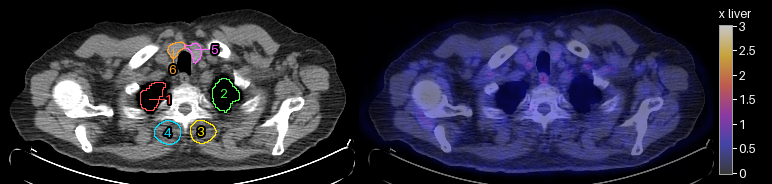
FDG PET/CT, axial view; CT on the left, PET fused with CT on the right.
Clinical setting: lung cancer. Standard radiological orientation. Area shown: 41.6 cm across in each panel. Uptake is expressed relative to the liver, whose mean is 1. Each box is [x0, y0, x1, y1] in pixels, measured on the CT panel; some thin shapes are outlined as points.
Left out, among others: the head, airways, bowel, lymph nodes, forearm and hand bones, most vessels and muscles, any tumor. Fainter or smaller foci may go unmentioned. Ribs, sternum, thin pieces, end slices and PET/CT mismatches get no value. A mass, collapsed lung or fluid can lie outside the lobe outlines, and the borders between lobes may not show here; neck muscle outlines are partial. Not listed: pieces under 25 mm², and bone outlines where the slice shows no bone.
Lower neck and top of the chest.
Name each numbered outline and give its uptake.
1: right upper lobe
2: left upper lobe
3: left deep back muscles, mean uptake 0.4 times the liver's
4: right deep back muscles, mean uptake 0.4 times the liver's
5: left thyroid lobe
6: right thyroid lobe
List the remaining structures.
Left clavicle: [210, 41, 230, 58]
Right clavicle: [130, 46, 156, 68]
Right humerus: [52, 80, 85, 110]; mean uptake 0.2 times the liver's
Left scapula: outline 295,96 300,97 303,104 300,109 289,114 282,152 275,154 273,149 278,130 274,124 265,124 277,113 284,100; mean uptake 0.3 times the liver's
Right scapula: [64, 96, 112, 118] and [75, 125, 90, 151]; mean uptake 0.4 times the liver's
Vertebrae (parts of two levels): [173, 84, 199, 98] and [156, 98, 211, 128]
Right ribs: [126, 83, 138, 94] and [161, 97, 169, 105] and [124, 108, 143, 118]
Left ribs: [235, 76, 248, 88] and [241, 97, 258, 112]